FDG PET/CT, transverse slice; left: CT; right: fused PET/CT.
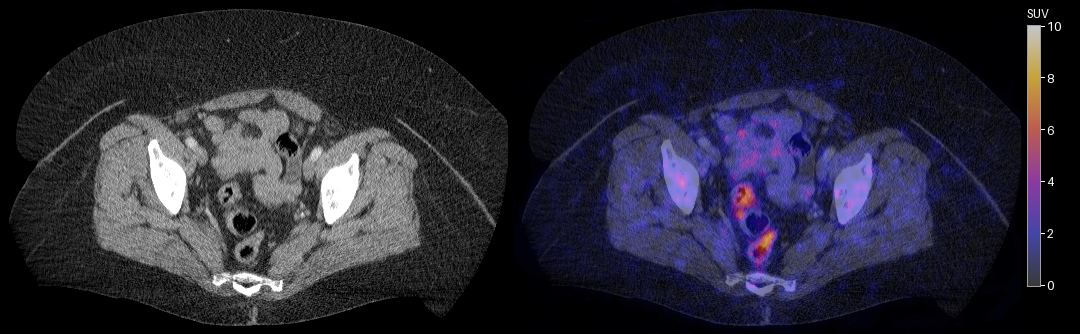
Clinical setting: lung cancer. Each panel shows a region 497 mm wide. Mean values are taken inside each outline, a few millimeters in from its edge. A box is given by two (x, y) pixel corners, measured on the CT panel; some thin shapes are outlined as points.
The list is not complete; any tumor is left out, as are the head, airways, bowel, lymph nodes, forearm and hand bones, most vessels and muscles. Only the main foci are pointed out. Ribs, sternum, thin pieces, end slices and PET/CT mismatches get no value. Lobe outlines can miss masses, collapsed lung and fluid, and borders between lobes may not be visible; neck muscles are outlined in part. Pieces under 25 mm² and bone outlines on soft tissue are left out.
The slice passes through the pelvis.
Left external iliac or femoral artery at (311, 146)-(322, 158). Right external iliac or femoral artery: (185, 137)-(196, 147). Left external iliac or femoral vein: (303, 155)-(314, 179). Right external iliac or femoral vein: (194, 146)-(207, 165). Left gluteus maximus outline (411, 226) (416, 239) (408, 247) (381, 258) (338, 268) (302, 290) (289, 288) (298, 269) (326, 246) (373, 236) (377, 232) (404, 231): SUVmean about 0.8. The right gluteus maximus is at (95, 211)-(210, 285), SUVmean about 0.9. The left gluteus medius is at (338, 157)-(411, 235), SUVmean about 1.2. Right gluteus medius (97, 146)-(143, 222): SUVmean about 1.2. Left gluteus minimus, (349, 154)-(377, 214), SUVmean about 0.9. Right gluteus minimus (129, 139)-(159, 205): SUVmean about 1.1. Left iliopsoas, (318, 132)-(370, 171), SUVmean about 1.1. Right iliopsoas, (148, 123)-(191, 170), SUVmean about 1.1. Left ilium and acetabulum (321, 154)-(359, 222): SUVmean about 2.1. Right ilium and acetabulum (149, 140)-(185, 213): SUVmean about 2.3. Sacrum, (212, 272)-(282, 295), SUVmean about 1.7.
Further areas of uptake in the abdomen or pelvis: (223, 187)-(240, 206), (244, 231)-(260, 256) and (223, 209)-(229, 218); brightest of these: peak SUV 8.0 in this picture.